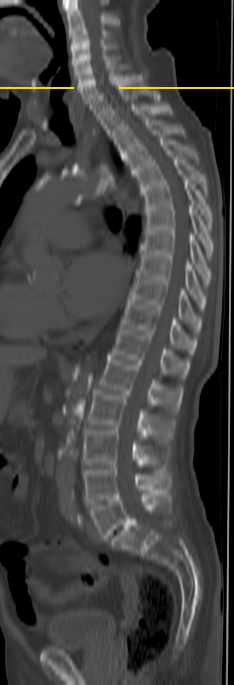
The yellow line on this side view shows where the following axial slice lies.
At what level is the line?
The slice is at C7.
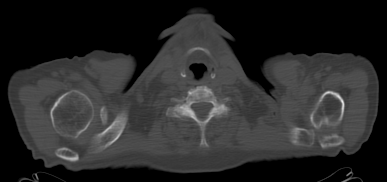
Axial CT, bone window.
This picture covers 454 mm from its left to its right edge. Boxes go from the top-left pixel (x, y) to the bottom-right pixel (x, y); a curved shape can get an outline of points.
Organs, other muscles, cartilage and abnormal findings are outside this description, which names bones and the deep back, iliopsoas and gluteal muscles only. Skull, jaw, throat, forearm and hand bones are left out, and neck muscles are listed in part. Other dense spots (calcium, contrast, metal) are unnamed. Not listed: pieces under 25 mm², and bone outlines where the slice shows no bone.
Part of C6: (195, 86) to (208, 90). The C7 vertebra is at outline (194, 90) (209, 90) (215, 97) (229, 98) (225, 107) (210, 118) (203, 130) (186, 110) (179, 109) (177, 103) (171, 100) (179, 99) (183, 93). Part of T1 at (166, 106) to (188, 118) and (200, 129) to (207, 146) and (216, 107) to (230, 116). Left clavicle: (290, 127) to (314, 144). Right clavicle at (90, 114) to (125, 150). Left humerus at (310, 90) to (344, 129). Right humerus at (50, 90) to (93, 138). Left scapula at (316, 129) to (343, 147). Right scapula: (56, 147) to (77, 161) and (101, 108) to (106, 122). Left deep back muscles (part): (210, 121) to (232, 144). Right deep back muscles (part) at (166, 121) to (194, 147).